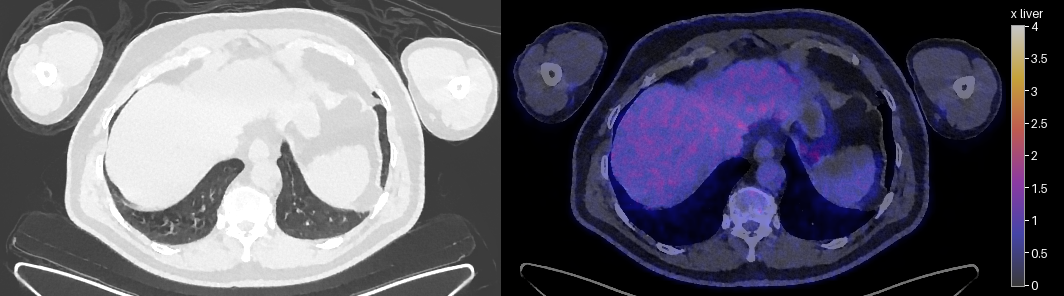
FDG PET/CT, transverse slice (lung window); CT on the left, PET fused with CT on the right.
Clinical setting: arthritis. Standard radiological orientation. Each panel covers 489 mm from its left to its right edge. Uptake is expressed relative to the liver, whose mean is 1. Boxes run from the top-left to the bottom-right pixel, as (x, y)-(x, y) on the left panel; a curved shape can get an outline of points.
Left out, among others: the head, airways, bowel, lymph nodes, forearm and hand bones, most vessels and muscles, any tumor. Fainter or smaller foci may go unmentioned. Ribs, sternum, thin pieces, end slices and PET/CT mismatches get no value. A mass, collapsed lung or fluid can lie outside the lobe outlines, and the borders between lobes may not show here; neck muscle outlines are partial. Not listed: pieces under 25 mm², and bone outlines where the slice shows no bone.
Level of the lung bases and upper abdomen.
Structures:
- Liver: (105, 56)-(295, 210); here 1.0 times the whole liver's mean
- Left lower lobe: (276, 153)-(367, 239) and (376, 104)-(390, 184); mean uptake 0.2 times the liver's
- Right lower lobe: outline (230, 159) (240, 159) (244, 167) (226, 186) (214, 227) (207, 235) (183, 244) (153, 241) (125, 221) (113, 202) (104, 175) (118, 196) (136, 213) (163, 213) (183, 202) (219, 162); mean uptake 0.3 times the liver's
- Spleen: (305, 147)-(372, 207); mean uptake 0.6 times the liver's
- Stomach: (293, 90)-(323, 156); mean uptake 0.3 times the liver's
- Aorta: (251, 160)-(280, 189); mean uptake 0.8 times the liver's
- Inferior vena cava: (215, 137)-(238, 156); mean uptake 1.0 times the liver's
- Left deep back muscles: (252, 238)-(312, 267); mean uptake 0.2 times the liver's
- Right deep back muscles: (183, 238)-(242, 267); mean uptake 0.2 times the liver's
- Left humerus: (450, 74)-(470, 98); mean uptake 0.2 times the liver's
- Right humerus: (35, 60)-(57, 84); mean uptake 0.2 times the liver's
- Vertebrae (parts of two levels): (224, 186)-(269, 233) and (230, 234)-(261, 261); mean uptake 0.7 times the liver's
- Right ribs: (136, 77)-(146, 87) and (103, 106)-(114, 128) and (96, 155)-(102, 179) and (110, 204)-(129, 230) and (218, 215)-(225, 228) and (152, 243)-(179, 253)
- Left ribs: (378, 89)-(389, 110) and (390, 144)-(396, 165) and (370, 192)-(386, 217) and (268, 217)-(273, 227) and (317, 237)-(340, 248)